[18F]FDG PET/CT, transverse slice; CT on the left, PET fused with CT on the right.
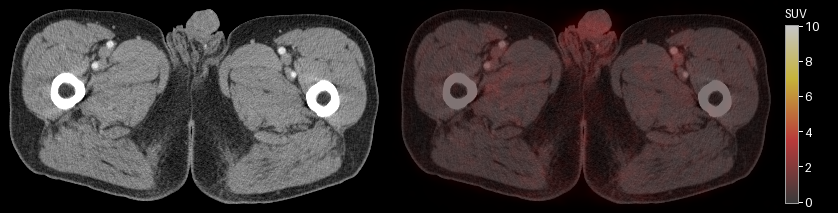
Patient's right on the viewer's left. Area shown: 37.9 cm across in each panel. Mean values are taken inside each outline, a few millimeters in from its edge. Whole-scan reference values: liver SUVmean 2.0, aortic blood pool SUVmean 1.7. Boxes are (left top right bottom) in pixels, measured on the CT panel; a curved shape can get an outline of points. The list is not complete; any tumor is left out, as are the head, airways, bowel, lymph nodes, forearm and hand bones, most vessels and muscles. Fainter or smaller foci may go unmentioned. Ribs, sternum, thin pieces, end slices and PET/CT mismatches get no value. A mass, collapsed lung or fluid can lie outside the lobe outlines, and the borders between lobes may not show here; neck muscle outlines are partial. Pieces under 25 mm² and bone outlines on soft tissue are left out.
Level of the upper thighs, below the pelvic bones.
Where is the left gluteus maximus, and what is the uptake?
At (237 127 338 186); SUVmean 0.5.
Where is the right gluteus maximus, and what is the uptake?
At (47 127 146 185); SUVmean 0.5.
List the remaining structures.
Right femur: (51 72 84 108); SUVmean 0.4
Left femur: (306 80 339 116); SUVmean 0.4